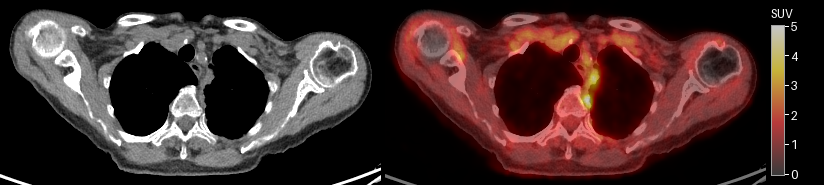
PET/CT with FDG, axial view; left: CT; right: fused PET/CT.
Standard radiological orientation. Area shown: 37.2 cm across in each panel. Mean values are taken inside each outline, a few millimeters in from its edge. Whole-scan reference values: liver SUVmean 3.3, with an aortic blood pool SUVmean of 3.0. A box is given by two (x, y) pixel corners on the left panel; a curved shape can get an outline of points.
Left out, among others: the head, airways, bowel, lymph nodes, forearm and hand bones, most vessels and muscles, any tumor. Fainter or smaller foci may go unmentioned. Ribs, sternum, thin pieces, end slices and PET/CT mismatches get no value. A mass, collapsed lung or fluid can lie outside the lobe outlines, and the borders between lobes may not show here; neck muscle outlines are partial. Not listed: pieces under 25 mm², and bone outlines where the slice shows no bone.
The slice passes through the chest.
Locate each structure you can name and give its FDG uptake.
The left upper lobe is at (205, 46)-(269, 139), SUVmean 0.6, well below the liver. The right upper lobe is at (109, 43)-(196, 136), SUVmean 0.5, well below the liver. Left deep back muscles, (188, 137)-(209, 154), SUVmean 1.5. Right deep back muscles (160, 136)-(179, 154): SUVmean 1.3. Left clavicle: (225, 20)-(255, 31). Right clavicle at (119, 15)-(149, 25). Left humerus (310, 42)-(357, 87): SUVmean 0.4. The right humerus is at (28, 20)-(65, 57), SUVmean 0.5. Left scapula, outline (305, 71) (310, 73) (323, 90) (308, 91) (294, 114) (281, 126) (292, 108) (297, 87) and (242, 130)-(277, 151), SUVmean 0.8. Right scapula, outline (65, 48) (74, 53) (80, 66) (80, 89) (93, 117) (84, 99) (63, 81) (71, 68) (56, 63) (55, 58) and (96, 118)-(120, 144) and (71, 27)-(85, 36), SUVmean 1.2. Vertebrae (parts of two levels) (171, 89)-(200, 116) and outline (173, 123) (184, 136) (196, 123) (199, 129) (211, 138) (212, 143) (196, 134) (186, 139) (172, 134) (155, 144) (154, 140) (167, 131) and (180, 146)-(186, 158): SUVmean 1.7. Right ribs: (124, 43)-(142, 57) and (104, 78)-(110, 88) and (108, 106)-(113, 117) and outline (167, 121) (169, 121) (167, 130) (152, 141) (128, 141) (121, 134) (123, 132) (134, 136) (147, 136) (157, 131). Left ribs: (238, 49)-(256, 64) and (268, 82)-(276, 92) and (265, 103)-(270, 112) and (199, 117)-(213, 139) and (248, 124)-(259, 134).